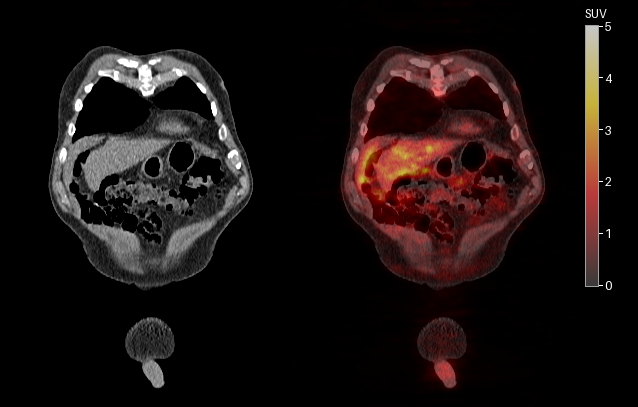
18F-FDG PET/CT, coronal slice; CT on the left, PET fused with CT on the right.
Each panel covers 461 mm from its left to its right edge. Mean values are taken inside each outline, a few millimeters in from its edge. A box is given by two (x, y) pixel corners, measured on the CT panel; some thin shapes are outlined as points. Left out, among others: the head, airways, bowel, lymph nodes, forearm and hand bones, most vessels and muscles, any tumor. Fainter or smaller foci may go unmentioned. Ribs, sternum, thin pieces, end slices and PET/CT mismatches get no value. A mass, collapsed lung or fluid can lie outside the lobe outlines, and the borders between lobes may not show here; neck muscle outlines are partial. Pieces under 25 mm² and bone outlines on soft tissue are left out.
The plane lies in the front part of the trunk.
Liver (82, 137)-(170, 190) and outline (81, 137) (97, 137) (97, 140) (76, 156) (72, 167) (72, 177) (67, 187) (63, 181) (65, 159) (70, 146) (76, 139): SUVmean about 2.2. Right middle lobe, (73, 99)-(148, 138), SUVmean about 0.3, well below the liver. Left upper lobe, (153, 77)-(211, 117), SUVmean about 0.3, well below the liver. Right upper lobe (85, 77)-(145, 104): SUVmean about 0.4, well below the liver. Stomach, (141, 141)-(196, 177), SUVmean about 0.2, well below the liver. The right ventricle is at (159, 118)-(188, 132). Sternum: (137, 66)-(154, 95). Right ribs: (98, 71)-(115, 80) and (84, 84)-(91, 91) and (75, 99)-(81, 110) and (68, 124)-(74, 134) and (59, 148)-(64, 160). Left ribs at (177, 69)-(186, 76) and (197, 84)-(205, 93) and (211, 101)-(216, 115) and (220, 126)-(225, 138).